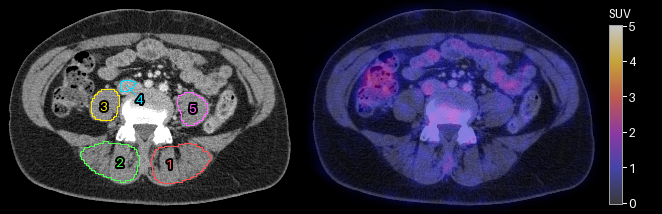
PET/CT with FDG, axial slice; left: CT; right: fused PET/CT.
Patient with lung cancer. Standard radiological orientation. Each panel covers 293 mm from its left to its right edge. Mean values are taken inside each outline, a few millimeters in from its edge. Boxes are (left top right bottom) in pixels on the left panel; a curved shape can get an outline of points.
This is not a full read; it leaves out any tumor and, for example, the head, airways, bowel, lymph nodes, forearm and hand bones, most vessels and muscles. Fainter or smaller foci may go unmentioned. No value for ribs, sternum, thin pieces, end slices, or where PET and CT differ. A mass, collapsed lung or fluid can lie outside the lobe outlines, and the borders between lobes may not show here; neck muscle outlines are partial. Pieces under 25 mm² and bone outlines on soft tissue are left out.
The slice passes through the abdomen.
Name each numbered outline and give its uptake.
1: left deep back muscles, SUVmean 0.6
2: right deep back muscles, SUVmean 0.8
3: right psoas, SUVmean 0.7
4: inferior vena cava
5: left psoas, SUVmean 0.8
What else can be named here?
Left common iliac artery: (158 83 168 91)
Right common iliac artery: (144 80 151 86)
Vertebrae (parts of two levels): (117 101 171 142) and (126 135 134 140) and (154 135 163 143)